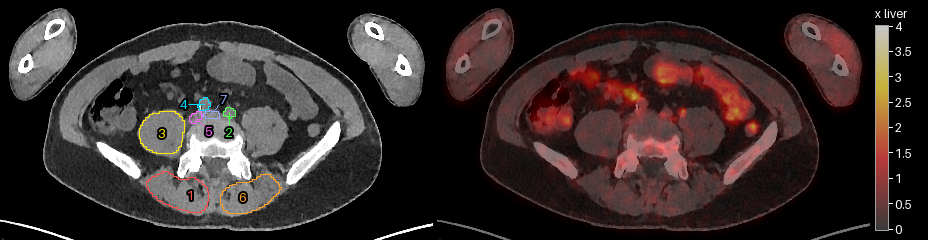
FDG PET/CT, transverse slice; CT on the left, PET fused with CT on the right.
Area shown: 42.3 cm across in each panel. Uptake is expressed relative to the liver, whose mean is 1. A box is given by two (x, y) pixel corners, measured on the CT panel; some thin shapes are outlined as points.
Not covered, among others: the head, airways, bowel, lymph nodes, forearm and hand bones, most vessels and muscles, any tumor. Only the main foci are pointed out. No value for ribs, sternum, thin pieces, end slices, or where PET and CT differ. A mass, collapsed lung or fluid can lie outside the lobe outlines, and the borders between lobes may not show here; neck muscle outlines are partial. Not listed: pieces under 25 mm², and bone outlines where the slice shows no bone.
Lower abdomen, at the iliac crests.
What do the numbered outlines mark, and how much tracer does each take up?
1: right deep back muscles, mean uptake 0.3 times the liver's
2: left common iliac artery
3: right psoas, mean uptake 0.3 times the liver's
4: right common iliac artery
5: right common iliac vein
6: left deep back muscles, mean uptake 0.3 times the liver's
7: left common iliac vein
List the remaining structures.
Left psoas: (243, 108)-(284, 152); mean uptake 0.3 times the liver's
Left ilium: outline (335, 121) (340, 122) (337, 143) (324, 152) (299, 180) (287, 184) (287, 173) (292, 165) (323, 140); mean uptake 0.7 times the liver's
Right ilium: outline (95, 141) (103, 142) (130, 158) (139, 170) (140, 177) (132, 178) (104, 157) (98, 151); mean uptake 0.5 times the liver's
Vertebrae (parts of two levels): (177, 135)-(260, 178) and (190, 167)-(197, 171) and (232, 170)-(240, 175); mean uptake 0.9 times the liver's
Further areas of uptake in the abdomen or pelvis: (187, 89)-(201, 99) and (223, 79)-(231, 83); brightest of these: peak uptake 2.7 times the liver's mean.